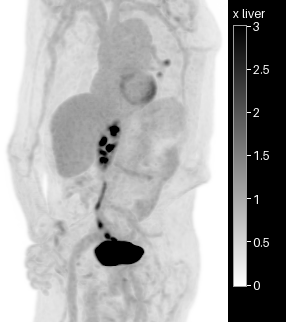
MIP of an FDG PET scan, seen from 45° left of the front (left anterior oblique), from the shoulders to the upper thighs; darker means more uptake.
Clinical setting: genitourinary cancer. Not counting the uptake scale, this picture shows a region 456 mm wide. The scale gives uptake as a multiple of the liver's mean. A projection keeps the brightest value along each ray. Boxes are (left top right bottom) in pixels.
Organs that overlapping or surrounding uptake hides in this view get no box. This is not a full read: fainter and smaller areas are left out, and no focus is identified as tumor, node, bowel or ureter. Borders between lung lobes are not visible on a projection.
[{"structure": "heart", "location": "(87 58 158 112)", "uptake": "up to 2.0 x liver"}, {"structure": "liver", "location": "(48 94 136 181)", "uptake": "around 1.1 on the scale as projected"}, {"structure": "spleen", "location": "(150 99 187 141)", "uptake": "around 0.8 on the scale as projected"}, {"structure": "right kidney", "location": "(92 115 124 174)", "uptake": "peak above the display maximum of 3 x liver"}, {"structure": "bladder", "location": "(92 232 145 269)", "uptake": "peak above the display maximum of 3 x liver"}]
A focus of increased uptake lies in the left lung field, in or next to the lower lobe of the left lung, at (163 60 170 66); up to 2.0 x liver.
Further increased uptake at (97 220 103 228) (peak above the display maximum of 3 x liver) lies outside the named organs, though on this projection it may overlap them.